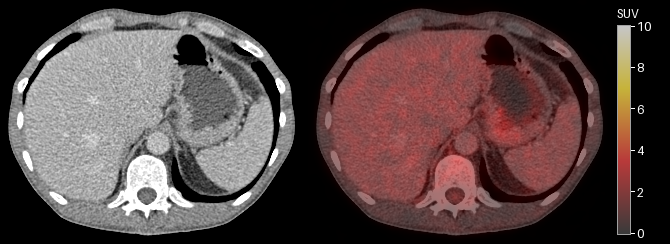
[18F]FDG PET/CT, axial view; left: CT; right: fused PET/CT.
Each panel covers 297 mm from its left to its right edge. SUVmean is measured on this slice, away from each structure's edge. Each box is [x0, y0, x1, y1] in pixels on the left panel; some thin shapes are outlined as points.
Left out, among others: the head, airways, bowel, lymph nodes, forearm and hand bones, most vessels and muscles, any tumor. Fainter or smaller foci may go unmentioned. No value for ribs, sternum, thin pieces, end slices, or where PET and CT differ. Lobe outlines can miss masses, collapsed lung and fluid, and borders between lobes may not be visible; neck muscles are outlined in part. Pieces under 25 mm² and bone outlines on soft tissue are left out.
Lower chest and upper abdomen.
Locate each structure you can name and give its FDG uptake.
The right adrenal gland is at [120, 141, 132, 162]. Liver [25, 31, 181, 199]: SUVmean about 1.9. The left lower lobe is at outline 254,63 261,63 266,67 278,91 278,128 275,142 273,100 264,81 254,70 and outline 174,163 182,185 200,197 230,197 246,189 259,176 246,191 230,199 193,200 183,196 176,187 173,179. Right lower lobe at [31, 35, 76, 79]. Spleen, [196, 97, 272, 190], SUVmean about 1.7, similar to the liver. Stomach, [173, 32, 243, 146], SUVmean about 1.4, below the liver. Aorta [147, 132, 170, 154]: SUVmean about 1.7, similar to the liver. The inferior vena cava is at [123, 121, 142, 142], SUVmean about 1.7, similar to the liver. The left deep back muscles are at [151, 209, 221, 231], SUVmean about 0.7. Right deep back muscles [90, 209, 142, 230]: SUVmean about 0.8. Vertebra, [123, 155, 169, 217], SUVmean about 2.3. The right ribs are at [37, 44, 55, 59] and [19, 78, 27, 91] and [17, 112, 22, 126] and [23, 151, 32, 170] and [108, 191, 126, 207] and [50, 192, 65, 203]. The left ribs are at [244, 41, 261, 56] and [276, 78, 284, 91] and [279, 112, 284, 125] and [270, 149, 276, 165] and [168, 188, 193, 207] and [234, 192, 250, 203].